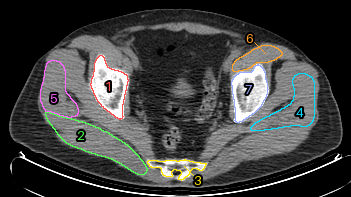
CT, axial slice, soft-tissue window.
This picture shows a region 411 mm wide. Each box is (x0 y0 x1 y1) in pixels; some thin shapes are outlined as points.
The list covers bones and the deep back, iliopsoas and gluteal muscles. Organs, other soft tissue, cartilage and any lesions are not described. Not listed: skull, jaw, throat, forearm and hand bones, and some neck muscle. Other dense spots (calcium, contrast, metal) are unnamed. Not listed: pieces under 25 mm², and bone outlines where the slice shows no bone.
Pelvis.
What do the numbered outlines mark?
1: right iliac bone and acetabulum
2: right gluteus maximus
3: sacrum
4: left gluteus medius
5: right gluteus medius
6: left iliopsoas muscle
7: left iliac bone and acetabulum
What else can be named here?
Left gluteus maximus: (208 126 309 174)
Left gluteus minimus: (257 67 289 116)
Right gluteus minimus: (68 59 100 109)
Right iliopsoas muscle: (86 38 129 71)